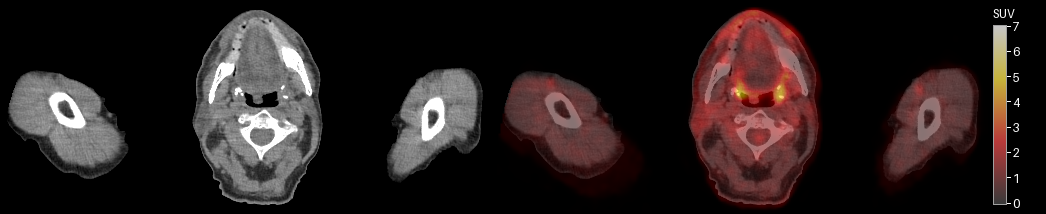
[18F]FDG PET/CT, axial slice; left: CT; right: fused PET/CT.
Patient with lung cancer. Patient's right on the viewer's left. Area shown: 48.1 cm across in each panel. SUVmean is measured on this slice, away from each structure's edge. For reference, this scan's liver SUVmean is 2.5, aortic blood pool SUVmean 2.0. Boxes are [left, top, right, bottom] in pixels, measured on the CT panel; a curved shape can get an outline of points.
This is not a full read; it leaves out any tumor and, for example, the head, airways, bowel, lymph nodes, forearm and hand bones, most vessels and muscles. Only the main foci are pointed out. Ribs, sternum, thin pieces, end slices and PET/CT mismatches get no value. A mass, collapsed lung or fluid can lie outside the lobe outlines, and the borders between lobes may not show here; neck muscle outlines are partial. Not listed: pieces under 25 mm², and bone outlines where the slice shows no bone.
Level of the upper cervical spine.
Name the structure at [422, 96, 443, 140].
Left humerus, mean SUV 0.6.
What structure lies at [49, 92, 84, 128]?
Right humerus, mean SUV 0.6.
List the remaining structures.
Cervical vertebra: outline 261,111 274,118 279,127 282,128 283,121 286,121 295,129 268,148 260,158 243,135 238,119 241,115 253,116; mean SUV 1.4
Focal uptake at the level of the upper neck, right of the midline, in front of the spine, at [239, 82, 253, 98]: SUV up to 5.2 here. There is a focus of increased uptake at the level of the upper neck, left of the midline, in front of the spine (SUV up to 4.7 here), at [278, 83, 288, 101].